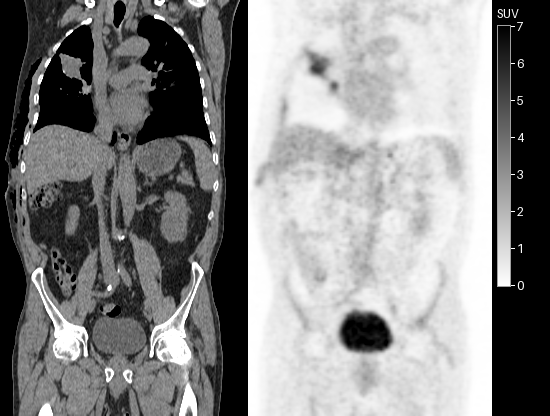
PET/CT with FDG, coronal reformat; left: CT; right: PET, darker meaning more uptake.
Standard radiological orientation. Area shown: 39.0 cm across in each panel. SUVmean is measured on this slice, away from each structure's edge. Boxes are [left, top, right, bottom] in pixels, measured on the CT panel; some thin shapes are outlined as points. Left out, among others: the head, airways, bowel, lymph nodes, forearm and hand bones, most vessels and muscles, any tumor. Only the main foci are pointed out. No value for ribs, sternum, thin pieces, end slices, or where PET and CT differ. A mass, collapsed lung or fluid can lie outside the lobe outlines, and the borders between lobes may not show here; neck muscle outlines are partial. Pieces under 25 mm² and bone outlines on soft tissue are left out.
The plane lies in the middle of the trunk.
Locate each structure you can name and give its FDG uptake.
Structures:
Left adrenal: [144, 176, 152, 185]
Bladder: [92, 320, 145, 353]; peak above the display maximum of SUV 7
Left kidney: [160, 191, 188, 241]; mean SUV 1.6
Right kidney: [64, 204, 78, 235]
Liver: [25, 126, 96, 192] and [105, 150, 113, 168]; mean SUV 1.9
Lower lobe of the left lung: [137, 90, 210, 143]; mean SUV 0.4
Lower lobe of the right lung: [48, 112, 94, 132] and [111, 133, 114, 141]; mean SUV 0.3
Middle lobe of the right lung: [35, 81, 92, 128]; mean SUV 0.5
Upper lobe of the left lung: [138, 17, 200, 106]; mean SUV 0.5
Upper lobe of the right lung: [59, 26, 91, 80] and [41, 56, 72, 83]; mean SUV 0.6
Pancreas: [177, 174, 193, 185]; mean SUV 0.8
Spleen: [179, 137, 214, 190]; mean SUV 1.7
Stomach with its contents: [135, 139, 180, 175]; mean SUV 1.1
Left lobe of the thyroid: [125, 0, 131, 16]
Right lobe of the thyroid: [105, 0, 112, 23]; mean SUV 1.4
Left atrium: [109, 90, 143, 126]; mean SUV 1.8
Right atrium: [95, 97, 113, 126]; mean SUV 1.4
Aorta: [117, 152, 135, 224] and [115, 37, 148, 55] and [119, 264, 122, 269]; mean SUV 1.9
Left common iliac artery: [121, 270, 131, 286]; mean SUV 1.7
Left iliac artery: [144, 300, 148, 310]
Right iliac artery: [92, 283, 114, 295]
Left iliac vein: [146, 311, 151, 319]
Left common iliac vein: [114, 277, 118, 284]
Right common iliac vein: [103, 275, 112, 284]
Right iliac vein: [88, 300, 94, 312]
IVC: [91, 120, 114, 273]; mean SUV 1.8
Portal or splenic vein: [182, 171, 187, 173]
Pulmonary artery: [109, 66, 148, 87]; mean SUV 1.8
Left gluteus medius: [197, 279, 212, 346]; mean SUV 0.8
Right gluteus medius: [21, 294, 36, 342]; mean SUV 0.6
Left gluteus minimus: [187, 298, 199, 348]; mean SUV 0.8
Right gluteus minimus: [35, 292, 47, 340]; mean SUV 0.7
Left iliopsoas muscle: outline 135,240 143,240 150,245 157,259 159,264 159,288 163,298 171,296 176,302 189,275 192,277 188,295 168,318 160,323 154,321 144,297 144,290 139,280 and [176, 371, 183, 383]; mean SUV 0.8
Right iliopsoas muscle: outline 91,251 96,253 96,261 94,262 94,278 90,299 80,323 71,323 52,303 46,293 46,287 57,300 61,302 62,300 70,300 74,295 78,274 83,267 83,262 and [48, 360, 61, 378]; mean SUV 0.8
Left iliac bone and acetabulum: outline 193,260 201,268 202,274 183,322 182,327 185,334 181,338 171,334 165,336 155,343 150,357 150,337 155,326 169,319 191,291 191,285 193,284 191,262; mean SUV 1.4
Left pubis: [123, 369, 131, 383]
Right iliac bone and acetabulum: outline 39,266 42,268 42,288 51,303 65,320 84,328 87,335 87,355 83,355 83,347 80,344 76,344 76,341 72,338 55,336 54,324 43,304 40,292 31,278 32,272; mean SUV 1.3
Right pubis: [105, 367, 112, 381]
Left clavicle: [155, 0, 163, 5]
Right clavicle: [85, 0, 93, 6]
Left femur: outline 167,334 175,334 184,339 189,349 190,359 185,370 187,381 195,399 196,415 179,415 187,383 184,367 170,361 162,361 157,355 158,341 163,335; mean SUV 0.7
Right femur: [53, 334, 79, 359] and [39, 403, 52, 415]; mean SUV 0.6
Left humerus: [188, 0, 207, 6]
Vertebra: [117, 236, 123, 239]
Right ribs: [81, 19, 91, 23] and [65, 30, 72, 36] and [53, 43, 59, 50] and [45, 58, 49, 66] and [38, 75, 42, 83] and [34, 94, 37, 104] and [34, 112, 37, 123] and [24, 133, 28, 143] and [21, 161, 24, 171] and [21, 189, 25, 198]
Left ribs: [154, 15, 164, 20] and [174, 28, 182, 35] and [188, 45, 192, 51] and [195, 62, 199, 70] and [200, 79, 203, 89] and [203, 97, 206, 108] and [205, 112, 208, 123] and [209, 131, 214, 143] and [213, 152, 217, 162] and [213, 180, 217, 190] and [207, 210, 212, 218]
Increased uptake in or close to the bladder lies at [92, 311, 143, 351]; peak above the display maximum of SUV 7.
There is a focus of increased uptake in the right lung field, in or next to the upper lobe of the right lung (SUV up to 5.4 here), at [59, 52, 80, 76]. There is a focus of increased uptake in the chest, right of the midline, next to the middle lobe of the right lung and the upper lobe of the right lung (SUV up to 4.4 here), at [82, 82, 89, 91].